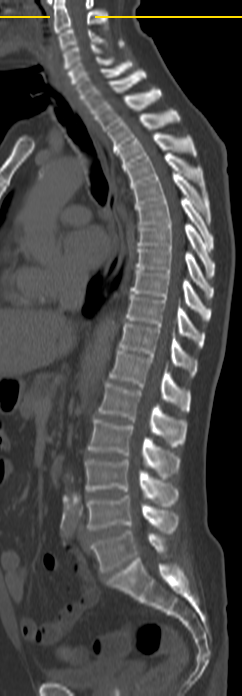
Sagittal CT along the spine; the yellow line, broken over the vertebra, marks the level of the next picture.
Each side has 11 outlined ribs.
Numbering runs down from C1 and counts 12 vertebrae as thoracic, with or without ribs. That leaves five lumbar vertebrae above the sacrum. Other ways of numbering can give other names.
The line runs through the body of C2.
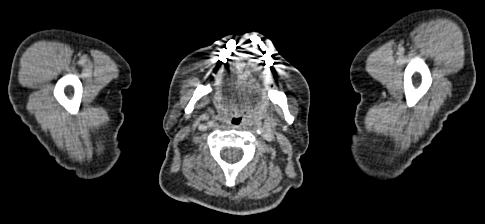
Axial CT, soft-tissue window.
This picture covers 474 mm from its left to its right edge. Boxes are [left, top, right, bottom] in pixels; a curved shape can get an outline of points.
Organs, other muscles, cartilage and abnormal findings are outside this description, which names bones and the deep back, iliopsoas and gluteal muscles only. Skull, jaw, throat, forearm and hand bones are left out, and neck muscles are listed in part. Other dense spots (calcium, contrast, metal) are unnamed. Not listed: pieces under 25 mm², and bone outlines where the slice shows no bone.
[{"structure": "C2", "location": "[207, 131, 254, 185]"}, {"structure": "left humerus", "location": "[404, 57, 431, 107]"}, {"structure": "right humerus", "location": "[54, 74, 82, 114]"}]